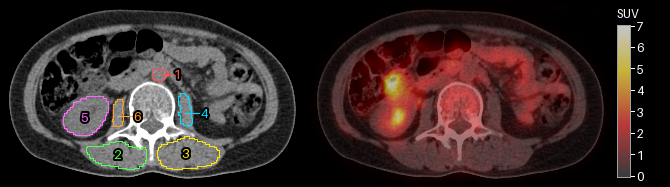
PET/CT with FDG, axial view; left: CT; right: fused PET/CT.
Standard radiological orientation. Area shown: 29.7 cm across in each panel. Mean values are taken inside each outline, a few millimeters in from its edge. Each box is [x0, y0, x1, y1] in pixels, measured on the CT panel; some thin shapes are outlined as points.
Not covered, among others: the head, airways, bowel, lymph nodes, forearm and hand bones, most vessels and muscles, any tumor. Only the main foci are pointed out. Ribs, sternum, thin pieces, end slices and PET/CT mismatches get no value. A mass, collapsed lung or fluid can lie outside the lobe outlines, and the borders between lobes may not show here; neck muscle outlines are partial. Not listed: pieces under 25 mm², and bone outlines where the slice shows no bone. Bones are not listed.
Abdomen.
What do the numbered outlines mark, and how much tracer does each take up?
1: aorta
2: right paraspinal muscles, mean SUV 0.7
3: left paraspinal muscles, mean SUV 0.6
4: left psoas muscle, mean SUV 0.7
5: right kidney, mean SUV 2.8
6: right psoas muscle
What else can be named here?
IVC: [124, 78, 137, 88]
Increased uptake in or close to the right kidney lies at [85, 109, 95, 123]; SUV up to 6.2 here.
There is increased uptake at [76, 74, 93, 96] (SUV up to 6.8 here).